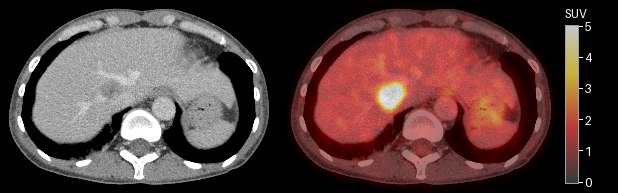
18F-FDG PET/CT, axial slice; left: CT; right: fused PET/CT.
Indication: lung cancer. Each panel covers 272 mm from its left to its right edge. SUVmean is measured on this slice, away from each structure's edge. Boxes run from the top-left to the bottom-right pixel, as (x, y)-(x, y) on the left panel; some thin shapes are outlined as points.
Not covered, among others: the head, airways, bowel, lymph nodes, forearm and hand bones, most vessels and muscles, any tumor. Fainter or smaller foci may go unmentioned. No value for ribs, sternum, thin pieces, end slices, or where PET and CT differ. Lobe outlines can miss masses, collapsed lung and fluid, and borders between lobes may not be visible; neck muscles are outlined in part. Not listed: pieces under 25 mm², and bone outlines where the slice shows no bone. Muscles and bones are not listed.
Lower chest and upper abdomen.
Anatomy and uptake:
Liver: (32, 28)-(232, 141); SUVmean 1.7
Left lower lobe: outline (226, 53) (235, 54) (251, 70) (254, 119) (245, 141) (229, 156) (213, 160) (214, 155) (225, 147) (233, 148) (237, 136) (241, 135) (238, 134) (241, 101) (236, 82) (219, 59) and outline (175, 120) (190, 148) (202, 158) (203, 153) (207, 152) (203, 160) (184, 157) (168, 144) (164, 132) (172, 127); SUVmean 0.4
Right lower lobe: outline (78, 34) (81, 35) (64, 45) (41, 71) (34, 85) (29, 111) (34, 129) (51, 140) (56, 149) (61, 149) (57, 152) (62, 158) (59, 158) (45, 153) (33, 141) (22, 121) (22, 105) (25, 86) (42, 56) (56, 43) and (65, 148)-(81, 153)
Spleen: (187, 120)-(234, 147); SUVmean 1.5
Stomach: (181, 93)-(222, 129); SUVmean 2.4
Aorta: (152, 97)-(175, 119); SUVmean 1.4
Inferior vena cava: (112, 91)-(134, 110)
Further areas of uptake in the abdomen or pelvis: (97, 83)-(120, 108); peak above SUV 5, the top of the scale.